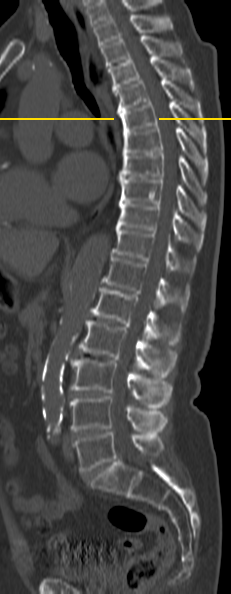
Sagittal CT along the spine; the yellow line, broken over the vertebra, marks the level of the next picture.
The line runs through the body of T6.
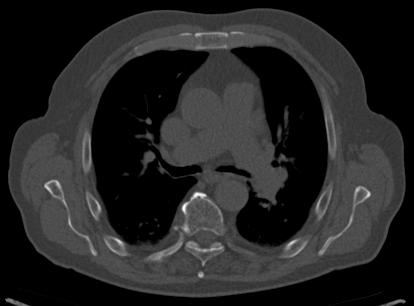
Transverse CT slice, bone window.
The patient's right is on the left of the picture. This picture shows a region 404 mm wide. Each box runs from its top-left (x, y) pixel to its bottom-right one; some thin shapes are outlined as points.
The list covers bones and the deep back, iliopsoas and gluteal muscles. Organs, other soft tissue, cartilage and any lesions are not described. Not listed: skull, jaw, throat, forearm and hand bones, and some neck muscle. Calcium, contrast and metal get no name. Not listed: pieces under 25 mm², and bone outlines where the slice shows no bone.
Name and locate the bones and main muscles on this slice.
On this slice:
- Part of T5: (198, 271) to (203, 277)
- T6 vertebra: (182, 192) to (224, 234) and (185, 243) to (223, 265)
- Part of T7: (188, 241) to (197, 245)
- Left 4th rib: (324, 100) to (335, 159)
- Left 5th rib: (315, 186) to (330, 220)
- Left 6th rib: (279, 238) to (306, 257)
- Right 4th rib: (82, 132) to (90, 173)
- Right 5th rib: (87, 192) to (101, 220)
- Right 6th rib: (105, 237) to (129, 256)
- Right 7th rib: outline (180, 232) (184, 235) (184, 240) (170, 255) (161, 261) (146, 259) (175, 244)
- Sternum: (191, 32) to (232, 49)
- Left scapula: outline (358, 186) (366, 188) (370, 195) (355, 207) (353, 221) (348, 228) (319, 254) (325, 241) (339, 233) (348, 223) (354, 190)
- Right scapula: outline (53, 179) (61, 185) (72, 226) (89, 238) (96, 251) (95, 255) (91, 252) (87, 240) (68, 224) (63, 203) (45, 188) (44, 184)
- Left deep back muscles: (208, 255) to (249, 274)
- Right deep back muscles: (164, 255) to (197, 276)